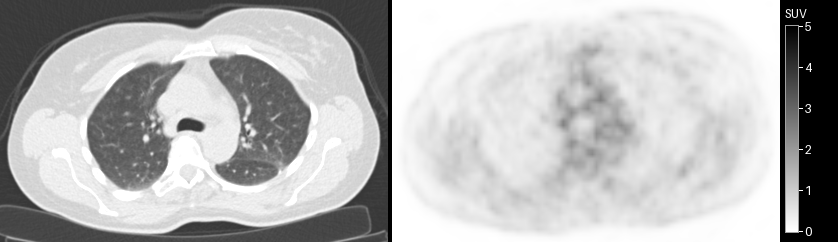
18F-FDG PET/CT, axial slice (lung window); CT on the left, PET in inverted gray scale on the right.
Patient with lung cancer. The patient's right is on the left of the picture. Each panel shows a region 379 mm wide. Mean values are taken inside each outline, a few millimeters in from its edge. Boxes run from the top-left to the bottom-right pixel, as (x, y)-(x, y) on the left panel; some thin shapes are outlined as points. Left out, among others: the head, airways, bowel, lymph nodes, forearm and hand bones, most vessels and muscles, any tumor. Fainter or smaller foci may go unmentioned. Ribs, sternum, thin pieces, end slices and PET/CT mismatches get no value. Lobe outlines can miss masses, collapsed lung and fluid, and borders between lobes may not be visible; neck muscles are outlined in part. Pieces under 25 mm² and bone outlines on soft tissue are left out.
Thoracic level.
Structures:
- Left lower lobe: (215, 157)-(282, 185); SUVmean 0.7
- Left upper lobe: (210, 55)-(309, 168); SUVmean 0.5
- Right upper lobe: (87, 61)-(183, 189); SUVmean 0.5
- Aorta: (173, 77)-(212, 114) and (204, 123)-(237, 162); SUVmean 1.4
- Left deep back muscles: (195, 184)-(225, 202); SUVmean 0.7
- Right deep back muscles: (156, 187)-(185, 206); SUVmean 0.8
- Left scapula: outline (334, 137) (340, 140) (339, 143) (326, 151) (320, 169) (298, 191) (295, 201) (288, 203) (295, 190) (318, 168) (326, 142)
- Right scapula: outline (57, 148) (62, 148) (68, 153) (76, 179) (89, 188) (115, 214) (103, 213) (99, 210) (96, 197) (74, 180) (68, 162) (62, 157) (53, 155) (52, 151)
- Sternum: (177, 41)-(213, 58)
- Vertebrae (parts of two levels): (175, 138)-(205, 166) and outline (173, 155) (176, 160) (183, 163) (179, 167) (179, 176) (188, 186) (181, 183) (158, 196) (156, 189) (175, 171) and (190, 172)-(203, 183); SUVmean 1.5
- Right ribs: (104, 64)-(134, 91) and (81, 120)-(86, 139) and (83, 147)-(91, 163) and (165, 161)-(172, 174) and (93, 169)-(105, 183) and (154, 182)-(160, 188) and (115, 190)-(139, 199)
- Left ribs: (238, 47)-(277, 68) and (310, 104)-(317, 123) and (306, 130)-(314, 149) and (286, 158)-(302, 176) and outline (205, 163) (218, 178) (227, 183) (241, 187) (262, 186) (262, 188) (255, 191) (224, 189) (203, 169)